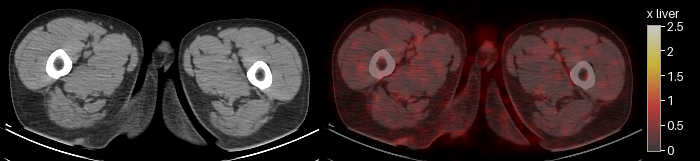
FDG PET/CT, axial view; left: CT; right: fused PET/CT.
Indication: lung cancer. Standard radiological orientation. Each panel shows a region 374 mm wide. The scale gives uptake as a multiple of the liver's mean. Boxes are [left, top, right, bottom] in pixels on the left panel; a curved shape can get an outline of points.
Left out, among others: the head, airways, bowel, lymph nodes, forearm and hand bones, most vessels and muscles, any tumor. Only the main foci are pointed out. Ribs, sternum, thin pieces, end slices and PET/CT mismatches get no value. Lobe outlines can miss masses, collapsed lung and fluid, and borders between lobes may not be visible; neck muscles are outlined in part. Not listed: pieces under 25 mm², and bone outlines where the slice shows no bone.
Upper thighs.
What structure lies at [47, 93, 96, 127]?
Right gluteus maximus, mean uptake 0.3 times the liver's.
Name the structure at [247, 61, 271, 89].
Left femur, mean uptake 0.2 times the liver's.
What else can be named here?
Left gluteus maximus: [215, 99, 270, 133]; mean uptake 0.2 times the liver's
Right femur: [46, 49, 71, 78]; mean uptake 0.3 times the liver's